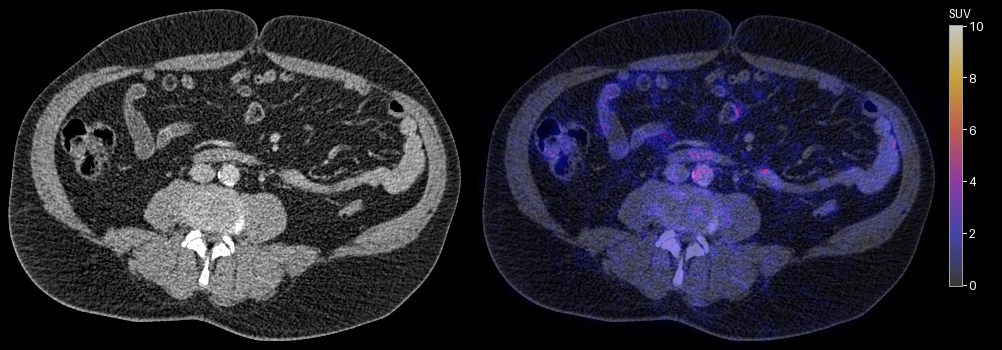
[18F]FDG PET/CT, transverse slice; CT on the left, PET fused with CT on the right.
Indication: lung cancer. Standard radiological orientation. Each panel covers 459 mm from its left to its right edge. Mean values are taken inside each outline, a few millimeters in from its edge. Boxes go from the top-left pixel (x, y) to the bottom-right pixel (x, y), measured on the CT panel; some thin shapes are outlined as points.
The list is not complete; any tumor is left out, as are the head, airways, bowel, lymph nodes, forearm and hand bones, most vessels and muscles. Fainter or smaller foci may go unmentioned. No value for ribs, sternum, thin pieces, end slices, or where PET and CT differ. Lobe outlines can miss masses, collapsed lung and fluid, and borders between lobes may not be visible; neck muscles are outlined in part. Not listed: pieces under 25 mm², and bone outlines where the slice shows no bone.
Abdominal level.
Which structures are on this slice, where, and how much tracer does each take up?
Aorta, (218, 165) to (238, 185), SUVmean 3.0. Inferior vena cava (190, 163) to (214, 181): SUVmean 1.8. Left deep back muscles (213, 249) to (280, 304): SUVmean 0.9. The right deep back muscles are at (132, 240) to (197, 295), SUVmean 0.8. Left psoas (247, 194) to (285, 239): SUVmean 1.1. Right psoas, (145, 182) to (186, 227), SUVmean 1.0. The vertebrae (parts of two levels) are at (182, 231) to (200, 245) and (224, 236) to (234, 252) and (187, 239) to (205, 255) and (213, 245) to (229, 258) and (199, 262) to (208, 284).